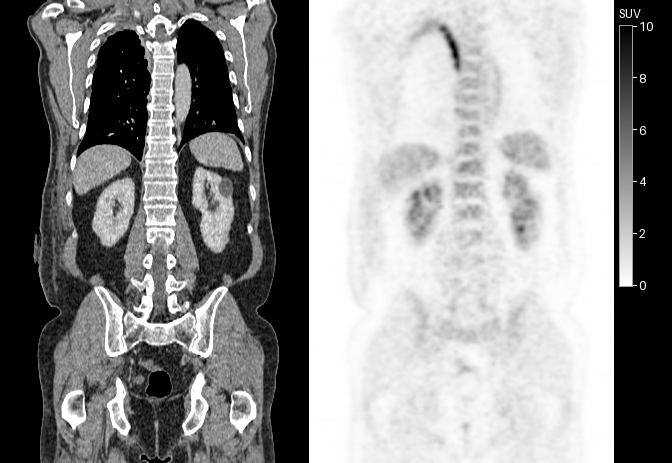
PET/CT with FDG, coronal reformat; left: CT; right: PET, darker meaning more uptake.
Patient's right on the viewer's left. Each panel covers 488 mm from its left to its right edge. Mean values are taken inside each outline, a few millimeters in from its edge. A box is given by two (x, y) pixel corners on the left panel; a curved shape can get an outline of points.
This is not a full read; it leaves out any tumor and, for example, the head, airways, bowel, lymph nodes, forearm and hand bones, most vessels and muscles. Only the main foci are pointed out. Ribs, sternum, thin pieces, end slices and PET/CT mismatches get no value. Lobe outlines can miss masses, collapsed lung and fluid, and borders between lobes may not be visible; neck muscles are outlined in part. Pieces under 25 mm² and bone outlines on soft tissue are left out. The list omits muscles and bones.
The plane lies in the back part of the trunk.
Left kidney, (192, 167)-(233, 250), SUVmean 2.9, above the liver. Right kidney (92, 176)-(133, 245): SUVmean 3.3, above the liver. Liver, (73, 144)-(130, 194), SUVmean 2.4. The left lower lobe is at (177, 47)-(241, 147), SUVmean 0.5, well below the liver. Right lower lobe, (77, 69)-(148, 158), SUVmean 0.7, well below the liver. Left upper lobe, (177, 21)-(223, 61), SUVmean 0.5, well below the liver. The right upper lobe is at (88, 30)-(143, 119), SUVmean 0.6, well below the liver. The spleen is at (189, 133)-(242, 171), SUVmean 2.7, similar to the liver. Aorta (175, 64)-(191, 121): SUVmean 1.7, below the liver.
On PET there is increased uptake at (204, 212)-(219, 220), (206, 225)-(215, 233) and (215, 199)-(223, 205), in or next to the left kidney (brightest of these: peak SUV 7.0 in this picture). On PET there is increased uptake at (100, 191)-(112, 220), (106, 227)-(114, 233) and (114, 187)-(122, 200), in or next to the right kidney (highest among them: peak SUV 6.4 in this picture).
An area of increased uptake lies in the chest, right of the midline, next to the right upper lobe, covering (113, 22)-(152, 72); peak above SUV 10, the top of the scale. A focus of increased uptake lies in the spine, at (151, 163)-(160, 170); peak SUV 4.8 in this picture.